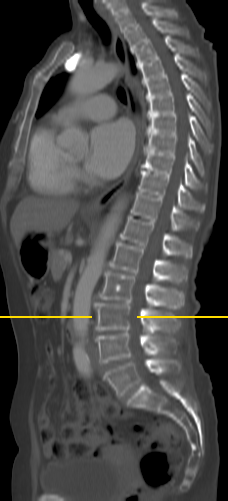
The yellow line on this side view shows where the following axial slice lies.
The line runs through the body of L3.
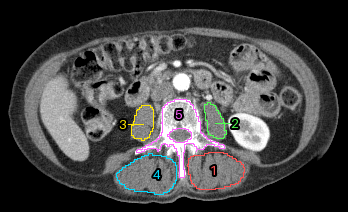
CT, axial slice, soft-tissue window.
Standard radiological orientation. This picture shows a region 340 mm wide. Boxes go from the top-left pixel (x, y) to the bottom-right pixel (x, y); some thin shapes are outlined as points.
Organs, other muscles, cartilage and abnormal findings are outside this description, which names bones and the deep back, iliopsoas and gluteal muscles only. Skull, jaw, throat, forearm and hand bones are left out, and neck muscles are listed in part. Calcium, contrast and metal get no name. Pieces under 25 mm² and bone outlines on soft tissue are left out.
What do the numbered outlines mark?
1: left deep back muscles
2: left psoas
3: right psoas
4: right deep back muscles
5: L3 vertebra